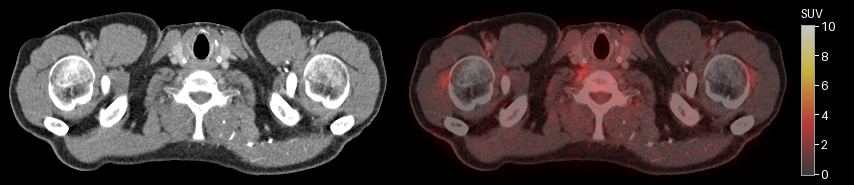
PET/CT with FDG, axial view; left: CT; right: fused PET/CT.
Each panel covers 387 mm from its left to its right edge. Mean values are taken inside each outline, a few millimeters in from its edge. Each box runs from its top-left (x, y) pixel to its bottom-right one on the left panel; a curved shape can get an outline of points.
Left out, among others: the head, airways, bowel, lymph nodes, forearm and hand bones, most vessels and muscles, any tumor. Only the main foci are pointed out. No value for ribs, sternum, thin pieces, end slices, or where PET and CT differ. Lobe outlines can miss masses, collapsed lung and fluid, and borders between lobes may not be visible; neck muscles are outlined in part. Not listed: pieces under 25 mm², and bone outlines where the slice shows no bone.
Level of the lower cervical spine.
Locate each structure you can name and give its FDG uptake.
| Structure | Location | Uptake |
|---|---|---|
| left thyroid lobe | (221, 45) to (230, 59) | - |
| right thyroid lobe | (172, 42) to (182, 59) | - |
| left deep back muscles (part) | (206, 111) to (231, 138) | SUVmean 1.1 |
| right deep back muscles (part) | (163, 106) to (190, 134) | SUVmean 1.3 |
| left clavicle | (270, 93) to (300, 125) | SUVmean 1.0 |
| right clavicle | (99, 95) to (127, 126) | SUVmean 0.9 |
| left humerus | (304, 55) to (349, 108) | SUVmean 0.4 |
| right humerus | (48, 56) to (94, 110) | SUVmean 0.4 |
| left scapula | (331, 115) to (353, 134) and (286, 73) to (296, 98) | SUVmean 0.5 |
| right scapula | (45, 117) to (67, 135) and (101, 77) to (109, 94) | SUVmean 0.4 |
| cervical vertebrae (parts of two levels) | (191, 71) to (208, 78) and outline (208, 75) (216, 82) (218, 91) (236, 89) (239, 93) (226, 99) (224, 104) (209, 107) (200, 117) (202, 138) (194, 138) (197, 115) (188, 104) (171, 96) (166, 88) (182, 89) (186, 79) (200, 85) (206, 81) (203, 77) | SUVmean 1.7 |